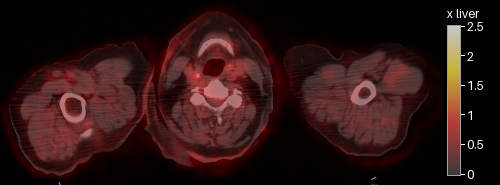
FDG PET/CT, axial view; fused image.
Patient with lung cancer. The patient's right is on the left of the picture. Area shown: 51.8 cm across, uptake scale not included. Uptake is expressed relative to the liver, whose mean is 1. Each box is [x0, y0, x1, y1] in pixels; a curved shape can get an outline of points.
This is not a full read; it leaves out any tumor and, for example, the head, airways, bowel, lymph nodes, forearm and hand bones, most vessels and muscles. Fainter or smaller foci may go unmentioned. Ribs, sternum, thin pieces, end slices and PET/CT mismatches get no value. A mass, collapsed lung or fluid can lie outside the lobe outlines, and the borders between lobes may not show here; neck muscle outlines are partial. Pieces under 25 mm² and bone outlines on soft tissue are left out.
The slice passes through the middle of the neck.
Structures:
- Left humerus: [352, 80, 375, 104]; about 0.3 x liver
- Right humerus: [60, 92, 84, 121]; about 0.4 x liver
- Cervical vertebrae (parts of two levels): [191, 81, 240, 97] and [192, 93, 205, 101] and [226, 94, 240, 101] and [191, 98, 196, 104] and [230, 100, 240, 107] and [217, 115, 220, 123]; about 0.5 x liver